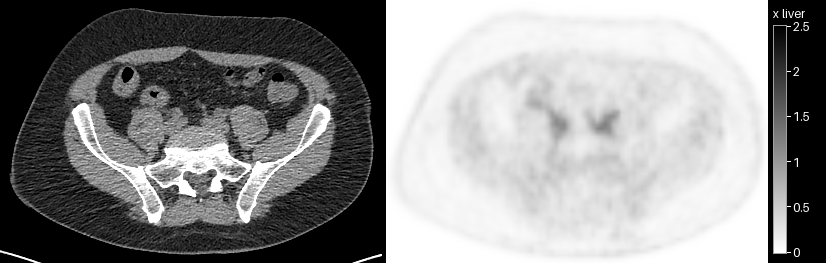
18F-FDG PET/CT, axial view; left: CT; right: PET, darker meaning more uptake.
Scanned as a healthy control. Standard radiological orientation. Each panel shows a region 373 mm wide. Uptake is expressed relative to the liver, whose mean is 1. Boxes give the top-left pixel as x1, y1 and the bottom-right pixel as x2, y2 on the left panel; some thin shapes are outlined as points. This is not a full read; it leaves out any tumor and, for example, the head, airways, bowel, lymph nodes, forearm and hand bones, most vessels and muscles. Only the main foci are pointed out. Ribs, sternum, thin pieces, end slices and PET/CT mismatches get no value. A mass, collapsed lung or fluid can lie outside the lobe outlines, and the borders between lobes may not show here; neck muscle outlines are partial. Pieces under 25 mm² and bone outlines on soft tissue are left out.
The slice passes through the pelvis.
[{"structure": "left iliac artery", "location": "x1=215 y1=108 x2=226 y2=118"}, {"structure": "right iliac artery", "location": "x1=170 y1=108 x2=181 y2=120"}, {"structure": "left iliac vein", "location": "x1=202 y1=116 x2=228 y2=133"}, {"structure": "right iliac vein", "location": "x1=164 y1=119 x2=178 y2=133"}, {"structure": "left deep back muscles", "location": "x1=204 y1=193 x2=234 y2=223", "uptake": "mean uptake 0.3 times the liver's"}, {"structure": "right deep back muscles", "location": "x1=165 y1=196 x2=195 y2=223", "uptake": "mean uptake 0.3 times the liver's"}, {"structure": "right gluteus maximus", "location": "x1=127 y1=210 x2=140 y2=218"}, {"structure": "left gluteus medius", "location": "outline 327,128 331,128 332,141 323,167 288,194 275,200 264,200 262,191 276,174 312,147", "uptake": "mean uptake 0.3 times the liver's"}, {"structure": "right gluteus medius", "location": "outline 67,133 96,161 131,184 137,191 137,203 107,192 82,177 68,160 65,149", "uptake": "mean uptake 0.3 times the liver's"}, {"structure": "left iliopsoas", "location": "x1=230 y1=104 x2=311 y2=158", "uptake": "mean uptake 0.3 times the liver's"}, {"structure": "right iliopsoas", "location": "x1=92 y1=107 x2=161 y2=163", "uptake": "mean uptake 0.3 times the liver's"}, {"structure": "left ilium", "location": "outline 316,104 329,110 325,130 269,176 258,191 255,206 245,223 239,217 236,202 253,167 256,162 274,162 291,153 298,146", "uptake": "mean uptake 0.4 times the liver's"}, {"structure": "right ilium", "location": "outline 81,102 86,102 89,108 95,135 104,152 119,164 143,170 144,177 163,205 157,223 149,221 142,209 144,202 132,182 85,146 73,118 73,108", "uptake": "mean uptake 0.4 times the liver's"}, {"structure": "sacrum", "location": "x1=145 y1=142 x2=251 y2=197", "uptake": "mean uptake 0.5 times the liver's"}]